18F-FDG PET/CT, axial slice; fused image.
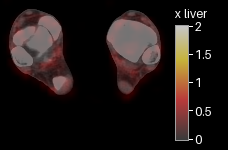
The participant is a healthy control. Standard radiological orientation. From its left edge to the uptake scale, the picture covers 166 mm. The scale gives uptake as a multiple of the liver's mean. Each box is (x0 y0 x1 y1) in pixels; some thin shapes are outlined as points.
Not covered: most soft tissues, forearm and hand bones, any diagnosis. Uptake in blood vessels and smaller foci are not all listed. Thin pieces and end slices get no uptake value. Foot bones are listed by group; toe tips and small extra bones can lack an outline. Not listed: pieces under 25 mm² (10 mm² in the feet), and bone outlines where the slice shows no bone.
The slice passes through the ankles or feet.
Left fibula (141 44 159 64): mean uptake 0.1 times the liver's. The right fibula is at (12 46 33 66), mean uptake 0.1 times the liver's. The left tibia is at (107 19 156 62), mean uptake 0.1 times the liver's. Right tibia: outline 43,16 50,16 56,21 59,26 57,37 54,39 44,26 36,23 23,39 23,45 15,45 14,35 and (32 53 38 59). The right tarsal bones are at (24 24 54 61) and (53 76 65 88), mean uptake 0.1 times the liver's.